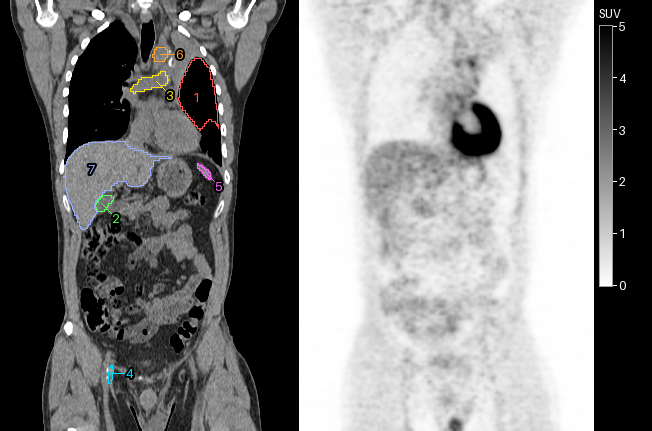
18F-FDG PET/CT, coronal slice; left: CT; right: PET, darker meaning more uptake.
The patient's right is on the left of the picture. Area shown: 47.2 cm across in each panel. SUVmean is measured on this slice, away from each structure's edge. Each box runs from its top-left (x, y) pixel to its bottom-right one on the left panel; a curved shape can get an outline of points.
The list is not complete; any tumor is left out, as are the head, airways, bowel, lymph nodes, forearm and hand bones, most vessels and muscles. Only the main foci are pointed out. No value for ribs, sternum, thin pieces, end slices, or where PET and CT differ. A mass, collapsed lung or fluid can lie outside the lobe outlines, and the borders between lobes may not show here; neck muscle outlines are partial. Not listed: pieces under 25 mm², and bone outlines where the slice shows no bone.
The plane lies in the middle of the trunk.
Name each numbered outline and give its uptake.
1: left upper lobe, SUVmean 0.9
2: gallbladder, SUVmean 1.0
3: pulmonary artery, SUVmean 1.5
4: right femoral vein
5: spleen
6: aorta, SUVmean 1.5
7: liver, SUVmean 1.9
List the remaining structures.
Left lower lobe: (201, 120) to (220, 166); SUVmean 0.5
Right lower lobe: (65, 111) to (127, 160); SUVmean 0.4
Right middle lobe: (69, 96) to (128, 119); SUVmean 0.4
Right upper lobe: (69, 21) to (136, 102); SUVmean 0.4
Pancreas: (126, 199) to (142, 218) and (152, 195) to (168, 211); SUVmean 1.4
Stomach: (157, 157) to (191, 196); SUVmean 1.3
Myocardium: outline (173, 111) (184, 112) (196, 127) (198, 145) (193, 151) (174, 153) (161, 147) (156, 140) (155, 133) (157, 129) (162, 140) (169, 146) (187, 148) (191, 145) (194, 138) (191, 127) (179, 115) (172, 113); above SUV 5, the top of the scale
Left atrium: (138, 97) to (170, 128); SUVmean 2.4
Right atrium: (131, 114) to (151, 140); SUVmean 1.3
Left ventricle: (158, 114) to (193, 147); above SUV 5, the top of the scale
Left external iliac or femoral artery: (188, 358) to (196, 378)
Right external iliac or femoral artery: (101, 352) to (109, 387)
Inferior vena cava: (126, 129) to (142, 149); SUVmean 1.0
Portal and splenic vein: (141, 201) to (153, 209) and (115, 182) to (122, 186)
Left iliopsoas: (197, 326) to (217, 372); SUVmean 0.8
Right iliopsoas: (74, 332) to (102, 385); SUVmean 0.8
Right ilium: (64, 322) to (71, 334)
Left clavicle: (179, 11) to (189, 21); SUVmean 0.7
Right clavicle: (92, 9) to (103, 20); SUVmean 0.7
Right femur: (67, 427) to (75, 430)
Left humerus: (227, 0) to (254, 27); SUVmean 0.8
Right humerus: (35, 0) to (56, 27); SUVmean 0.9
Vertebrae (parts of two levels): (137, 0) to (150, 1) and (139, 4) to (148, 10)
Right ribs: (97, 22) to (107, 31) and (81, 37) to (89, 48) and (71, 56) to (76, 63) and (65, 71) to (70, 80) and (63, 88) to (67, 95) and (63, 105) to (67, 115) and (63, 127) to (66, 141) and (60, 159) to (62, 171) and (62, 195) to (68, 209)
Left ribs: (178, 26) to (188, 36) and (201, 47) to (205, 55) and (211, 66) to (214, 74) and (215, 84) to (219, 93) and (218, 103) to (222, 113) and (221, 124) to (225, 134) and (222, 144) to (226, 156) and (225, 171) to (228, 181) and (215, 201) to (223, 215)
A focus of increased uptake lies in the chest, left of the midline, at (169, 60) to (176, 66); peak SUV 3.9 in this picture.